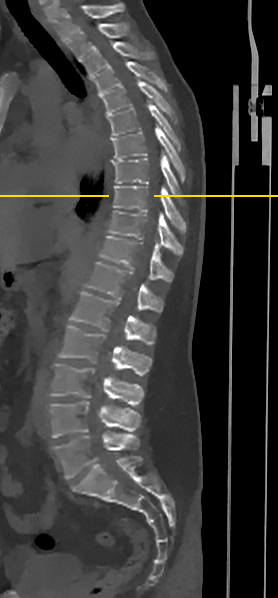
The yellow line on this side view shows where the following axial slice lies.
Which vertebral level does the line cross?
The line runs through the body of T9.
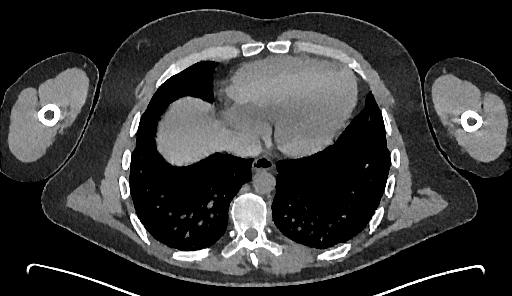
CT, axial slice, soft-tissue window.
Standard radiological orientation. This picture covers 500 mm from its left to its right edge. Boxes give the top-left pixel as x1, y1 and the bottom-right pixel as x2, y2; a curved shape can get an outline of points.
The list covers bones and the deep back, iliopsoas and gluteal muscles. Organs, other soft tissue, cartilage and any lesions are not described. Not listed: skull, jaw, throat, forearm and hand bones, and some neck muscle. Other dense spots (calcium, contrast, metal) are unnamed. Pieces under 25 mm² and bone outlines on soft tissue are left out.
| Structure | Location |
|---|---|
| part of T8 | x1=252 y1=256 x2=258 y2=266 |
| T9 vertebra | x1=221 y1=194 x2=280 y2=256 |
| left 4th rib | x1=349 y1=60 x2=365 y2=78 |
| left 5th rib | x1=381 y1=109 x2=390 y2=134 |
| left 6th rib | x1=391 y1=149 x2=399 y2=167 |
| left 7th rib | x1=385 y1=175 x2=394 y2=198 |
| left 8th rib | x1=369 y1=208 x2=384 y2=233 |
| left 9th rib | x1=317 y1=245 x2=350 y2=259 |
| right 4th rib | x1=157 y1=65 x2=177 y2=87 |
| right 5th rib | x1=131 y1=112 x2=139 y2=136 |
| right 6th rib | x1=123 y1=151 x2=130 y2=168 |
| right 7th rib | x1=120 y1=177 x2=130 y2=198 |
| right 8th rib | x1=131 y1=216 x2=150 y2=244 |
| right 9th rib | x1=174 y1=249 x2=211 y2=259 and x1=229 y1=230 x2=234 y2=237 |
| sternum | x1=241 y1=41 x2=289 y2=55 |
| left humerus | x1=461 y1=110 x2=483 y2=132 |
| right humerus | x1=37 y1=104 x2=59 y2=126 |
| left deep back muscles | x1=258 y1=249 x2=303 y2=270 |
| right deep back muscles | x1=208 y1=251 x2=248 y2=270 |